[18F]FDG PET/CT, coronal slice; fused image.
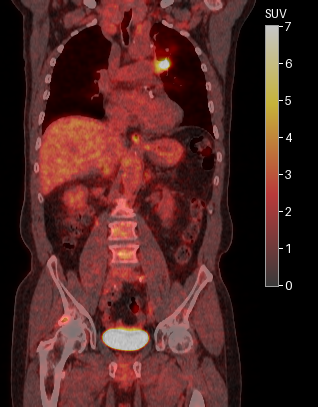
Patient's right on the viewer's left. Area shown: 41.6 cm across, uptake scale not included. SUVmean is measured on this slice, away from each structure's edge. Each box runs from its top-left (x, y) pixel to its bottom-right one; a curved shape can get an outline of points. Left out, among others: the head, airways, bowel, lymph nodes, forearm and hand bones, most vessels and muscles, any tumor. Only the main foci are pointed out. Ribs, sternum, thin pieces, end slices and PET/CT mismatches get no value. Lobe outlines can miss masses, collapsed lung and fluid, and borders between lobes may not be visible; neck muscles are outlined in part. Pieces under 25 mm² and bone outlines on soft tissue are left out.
The plane lies in the middle of the trunk.
Structures:
Left adrenal gland: (145, 169) to (154, 179)
Right adrenal gland: (98, 171) to (107, 177)
Urinary bladder: (104, 332) to (146, 350); peak over SUV 7, where the scale ends
Left kidney: (157, 189) to (173, 226)
Right kidney: (63, 186) to (87, 207); SUVmean about 2.8
Liver: (39, 116) to (126, 194); SUVmean about 2.9
Left lower lobe: (182, 107) to (212, 134); SUVmean about 0.5
Right lower lobe: outline (60, 107) (102, 109) (102, 115) (100, 117) (90, 117) (89, 115) (70, 113) (69, 115) (57, 117) (42, 130) (46, 111) (53, 111); SUVmean about 0.7
Right middle lobe: (46, 83) to (102, 110); SUVmean about 0.7
Left upper lobe: (150, 24) to (207, 110); SUVmean about 0.8
Right upper lobe: (51, 26) to (109, 87); SUVmean about 0.6
Pancreas: (164, 171) to (175, 175)
Stomach: (143, 139) to (182, 166); SUVmean about 2.4
Left thyroid lobe: (131, 0) to (144, 23); SUVmean about 1.7
Right thyroid lobe: (113, 8) to (122, 22)
Myocardium: outline (157, 94) (165, 94) (174, 99) (182, 111) (179, 123) (168, 132) (146, 132) (139, 125) (141, 122) (150, 128) (161, 128) (173, 119) (174, 109) (164, 100) (154, 98); SUVmean about 1.1
Left atrium: (117, 90) to (150, 119); SUVmean about 2.2
Right atrium: (106, 103) to (130, 123); SUVmean about 2.0
Left ventricle: (141, 99) to (174, 127); SUVmean about 1.8
Aorta: (122, 152) to (142, 194) and (128, 39) to (151, 57); SUVmean about 2.2
Left iliac artery: (139, 276) to (144, 282) and (148, 302) to (151, 310)
Right iliac artery: (110, 285) to (117, 292)
Left common iliac vein: (117, 270) to (137, 280); SUVmean about 2.3
Left iliac vein: (146, 311) to (154, 322)
Right iliac vein: outline (110, 268) (113, 268) (116, 272) (116, 278) (105, 293) (104, 307) (101, 310) (98, 307) (98, 302) (103, 295) (105, 278); SUVmean about 1.9
Inferior vena cava: (107, 118) to (127, 140) and (103, 150) to (116, 173); SUVmean about 2.3
Pulmonary artery: (117, 62) to (151, 80); SUVmean about 1.9
Left gluteus medius: (204, 283) to (221, 335); SUVmean about 1.1
Right gluteus medius: (28, 270) to (50, 340); SUVmean about 0.9
Left gluteus minimus: (192, 294) to (207, 338); SUVmean about 1.2
Right gluteus minimus: (43, 283) to (62, 335); SUVmean about 1.1
Left iliopsoas: outline (140, 221) (144, 221) (163, 257) (170, 289) (176, 283) (183, 283) (192, 270) (197, 272) (196, 282) (191, 292) (164, 318) (155, 316) (150, 303) (150, 294) (145, 282) (140, 252) (141, 236) (138, 230) and (184, 349) to (198, 376); SUVmean about 1.0
Right iliopsoas: (58, 216) to (107, 310); SUVmean about 1.2
Left ilium and acetabulum: outline (202, 264) (210, 272) (211, 278) (200, 289) (189, 309) (186, 329) (173, 331) (169, 338) (167, 336) (163, 350) (157, 350) (153, 344) (157, 324) (169, 317) (188, 294) (192, 292); SUVmean about 1.1
Left pubic bone: (132, 360) to (140, 376)
Right ilium and acetabulum: outline (51, 255) (55, 257) (57, 277) (76, 301) (81, 304) (81, 307) (85, 309) (91, 319) (95, 330) (94, 348) (90, 344) (90, 338) (79, 329) (63, 329) (58, 322) (65, 311) (63, 310) (61, 294) (46, 265); SUVmean about 1.2
Right pubic bone: (109, 362) to (116, 376)
Left clavicle: (161, 0) to (172, 7)
Right clavicle: (84, 0) to (94, 8); SUVmean about 0.7
Left femur: (168, 330) to (192, 353) and (189, 388) to (203, 406); SUVmean about 0.7
Right femur: (37, 324) to (85, 406); SUVmean about 0.9
Left humerus: (204, 0) to (221, 8); SUVmean about 1.1
Vertebrae (parts of three levels): (110, 199) to (133, 217) and (109, 221) to (136, 239) and (109, 244) to (137, 262); SUVmean about 2.8
Right ribs: (86, 19) to (95, 27) and (71, 32) to (77, 37) and (57, 45) to (62, 52) and (51, 58) to (55, 67) and (45, 75) to (50, 83) and (43, 92) to (48, 98) and (38, 113) to (43, 125) and (35, 139) to (39, 149) and (34, 163) to (37, 172) and (38, 193) to (42, 202)
Left ribs: (162, 21) to (171, 27) and (180, 32) to (188, 37) and (194, 49) to (200, 55) and (201, 64) to (205, 70) and (206, 83) to (210, 91) and (209, 101) to (212, 112) and (213, 126) to (217, 138) and (217, 152) to (221, 160) and (214, 176) to (217, 185)
There is a focus of increased uptake in the chest, left of the midline, next to the left upper lobe (peak over SUV 7, where the scale ends), at (154, 58) to (169, 70).